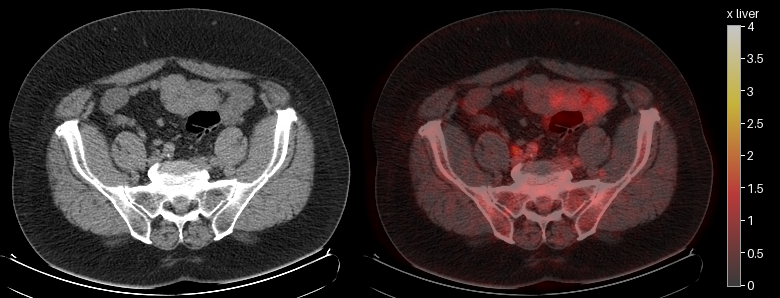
18F-FDG PET/CT, axial slice; CT on the left, PET fused with CT on the right.
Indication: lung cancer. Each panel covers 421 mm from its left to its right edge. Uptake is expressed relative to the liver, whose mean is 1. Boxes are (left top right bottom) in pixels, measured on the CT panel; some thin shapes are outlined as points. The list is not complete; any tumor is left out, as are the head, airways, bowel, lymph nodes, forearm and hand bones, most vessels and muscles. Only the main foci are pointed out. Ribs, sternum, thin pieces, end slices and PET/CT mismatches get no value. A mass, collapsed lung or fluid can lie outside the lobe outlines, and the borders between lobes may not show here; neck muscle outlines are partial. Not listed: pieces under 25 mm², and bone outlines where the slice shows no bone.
Pelvis.
Left iliac artery: (210 157 215 165). Right iliac artery: (163 144 173 154). Left iliac vein: (191 157 210 170). The right iliac vein is at (147 155 159 164). The left deep back muscles are at (186 221 210 245), mean uptake 0.5 times the liver's. Right deep back muscles, (152 222 175 247), mean uptake 0.5 times the liver's. The left gluteus medius is at (240 131 312 231), mean uptake 0.3 times the liver's. Right gluteus medius (46 152 123 234): mean uptake 0.3 times the liver's. Right gluteus minimus: outline 60,142 63,142 67,147 73,165 80,178 77,178 69,170 60,148. Left iliopsoas (214 111 278 179): mean uptake 0.3 times the liver's. The right iliopsoas is at (81 127 145 184), mean uptake 0.3 times the liver's. Left ilium, outline 288,109 293,110 295,120 289,127 286,151 281,164 246,203 231,231 215,239 212,226 214,217 233,197 237,183 250,183 267,168 274,154 278,111, mean uptake 0.8 times the liver's. Right ilium outline 69,121 76,121 85,161 91,172 110,187 121,186 127,201 149,223 149,243 131,234 126,221 113,203 77,170 67,141 56,133 59,126: mean uptake 0.7 times the liver's. Sacrum (125 171 235 231): mean uptake 0.8 times the liver's.